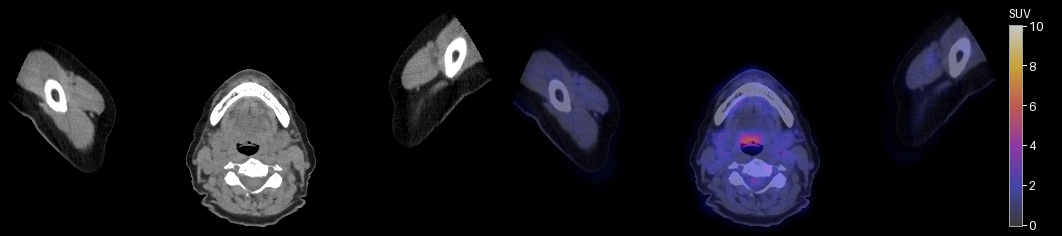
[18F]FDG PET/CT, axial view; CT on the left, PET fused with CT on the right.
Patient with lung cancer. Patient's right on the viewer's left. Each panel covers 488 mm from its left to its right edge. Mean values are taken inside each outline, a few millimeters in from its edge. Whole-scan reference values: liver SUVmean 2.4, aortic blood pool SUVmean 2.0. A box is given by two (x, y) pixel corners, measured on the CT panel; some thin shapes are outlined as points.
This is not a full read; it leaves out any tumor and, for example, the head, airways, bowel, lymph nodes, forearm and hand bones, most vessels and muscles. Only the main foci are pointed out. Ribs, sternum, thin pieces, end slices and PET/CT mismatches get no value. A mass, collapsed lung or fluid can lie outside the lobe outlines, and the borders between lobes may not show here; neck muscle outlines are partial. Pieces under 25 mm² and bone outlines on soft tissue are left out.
Level of the middle cervical spine.
[{"structure": "left humerus", "location": "(446, 36)-(466, 75)", "uptake": "mean SUV 0.8"}, {"structure": "right humerus", "location": "(45, 79)-(66, 111)", "uptake": "mean SUV 0.8"}, {"structure": "cervical vertebrae (parts of two levels)", "location": "(238, 159)-(266, 175) and (226, 163)-(235, 167) and (273, 165)-(280, 170) and (226, 172)-(238, 183) and (261, 174)-(280, 188)", "uptake": "mean SUV 1.9"}]
Focal uptake at the level of the middle of the neck, near the midline, in front of the spine, at (235, 134)-(257, 146): SUV up to 5.6 here.